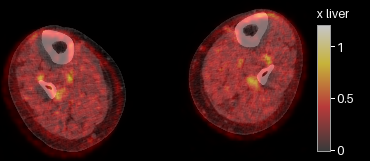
18F-FDG PET/CT, axial view; PET fused with CT.
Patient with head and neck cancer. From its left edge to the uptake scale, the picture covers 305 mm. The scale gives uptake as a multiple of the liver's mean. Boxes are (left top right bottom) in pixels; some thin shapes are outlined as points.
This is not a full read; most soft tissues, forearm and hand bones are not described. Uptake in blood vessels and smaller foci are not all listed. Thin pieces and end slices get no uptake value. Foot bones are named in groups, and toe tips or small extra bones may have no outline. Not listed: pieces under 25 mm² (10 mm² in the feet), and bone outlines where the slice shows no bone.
The slice passes through the lower legs.
Anatomy and uptake:
Left fibula: (257 65 273 84)
Right fibula: (39 80 56 98)
Left tibia: (235 12 268 47); mean uptake 0.1 times the liver's
Right tibia: (41 30 73 64); mean uptake 0.1 times the liver's